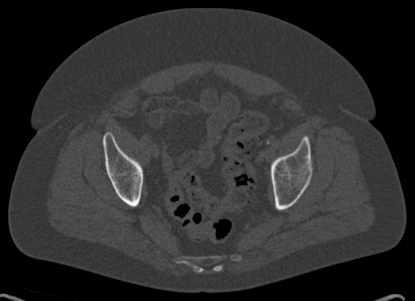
CT, axial slice, bone window.
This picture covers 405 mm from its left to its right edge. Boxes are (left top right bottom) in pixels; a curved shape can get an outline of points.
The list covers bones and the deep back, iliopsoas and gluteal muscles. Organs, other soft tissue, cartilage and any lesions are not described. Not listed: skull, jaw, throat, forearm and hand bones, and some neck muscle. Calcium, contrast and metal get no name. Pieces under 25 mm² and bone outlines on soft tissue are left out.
Pelvis.
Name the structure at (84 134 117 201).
Right gluteus minimus.
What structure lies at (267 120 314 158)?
Left iliopsoas.
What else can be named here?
Right gluteus medius: (52 140 97 208)
Right ilium: (103 132 143 207)
Right iliopsoas: (104 119 148 162)
Left ilium and acetabulum: (270 136 313 210)
Right gluteus maximus: outline 53,200 134,229 154,243 173,263 173,268 160,268 119,248 64,232 50,216
Left gluteus minimus: outline 318,139 326,142 330,178 313,201 300,207 298,205 317,170
Sacrum: (174 256 225 272) and (230 254 240 261)
Left gluteus medius: (294 140 363 219)
Left gluteus maximus: outline 363,203 370,209 371,219 356,232 306,245 262,267 244,267 246,257 287,229 351,211